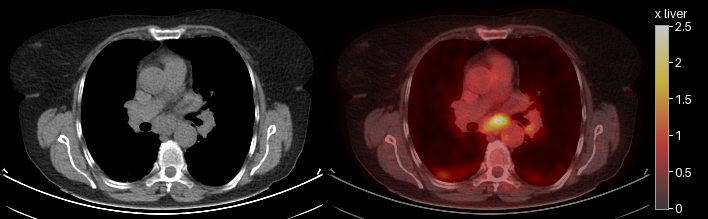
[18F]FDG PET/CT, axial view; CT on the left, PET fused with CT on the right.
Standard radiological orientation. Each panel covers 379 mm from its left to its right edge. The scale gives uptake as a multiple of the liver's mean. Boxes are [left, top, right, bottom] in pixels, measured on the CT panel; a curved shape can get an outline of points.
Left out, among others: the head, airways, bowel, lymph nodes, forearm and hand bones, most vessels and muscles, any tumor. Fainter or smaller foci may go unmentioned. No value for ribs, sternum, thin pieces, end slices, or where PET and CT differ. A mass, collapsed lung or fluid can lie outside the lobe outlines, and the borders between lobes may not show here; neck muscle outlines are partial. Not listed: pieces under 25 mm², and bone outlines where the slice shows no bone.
Chest.
The left lower lobe is at [186, 117, 252, 183], mean uptake 0.3 times the liver's. Right lower lobe: [103, 131, 159, 172] and [135, 173, 141, 179]. The right middle lobe is at [100, 96, 131, 121]. Left upper lobe, [166, 37, 253, 119], mean uptake 0.3 times the liver's. Right upper lobe, [81, 40, 157, 163], mean uptake 0.3 times the liver's. Aorta, [139, 67, 165, 93] and [173, 123, 195, 146], mean uptake 0.8 times the liver's. Pulmonary artery, [130, 99, 163, 124] and [205, 115, 213, 127], mean uptake 0.7 times the liver's. Main pulmonary artery, [165, 57, 185, 93], mean uptake 0.7 times the liver's. Left deep back muscles: [172, 183, 198, 197]. The right deep back muscles are at [140, 183, 164, 195]. The left scapula is at [251, 125, 275, 173]. The right scapula is at [58, 135, 94, 187]. The sternum is at [153, 30, 180, 39]. The vertebrae (parts of two levels) are at [146, 142, 192, 187] and [166, 183, 170, 189]. The right ribs are at [78, 79, 83, 100] and [76, 122, 80, 138] and [84, 150, 93, 166] and [154, 164, 158, 170] and [105, 179, 129, 187]. Left ribs: [249, 69, 254, 87] and [255, 107, 258, 121] and [249, 137, 255, 155] and [223, 170, 243, 189].
Focal uptake in the chest, near the midline, next to the aorta, at [158, 114, 180, 129]: peak above 2.5 times the liver's mean, the top of the scale.